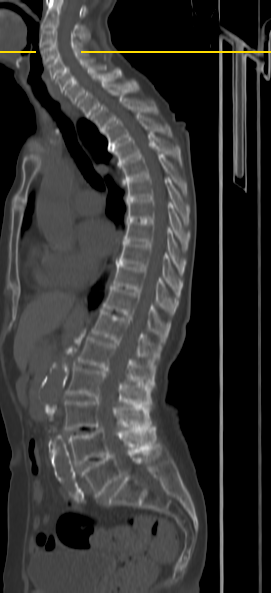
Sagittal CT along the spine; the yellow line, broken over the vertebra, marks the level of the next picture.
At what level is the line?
The line runs through the body of C4.
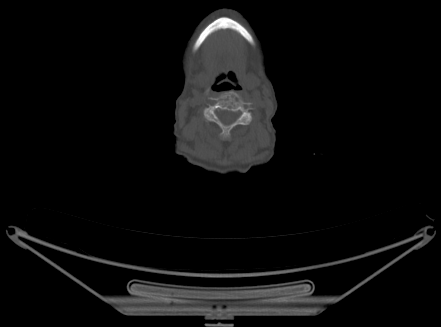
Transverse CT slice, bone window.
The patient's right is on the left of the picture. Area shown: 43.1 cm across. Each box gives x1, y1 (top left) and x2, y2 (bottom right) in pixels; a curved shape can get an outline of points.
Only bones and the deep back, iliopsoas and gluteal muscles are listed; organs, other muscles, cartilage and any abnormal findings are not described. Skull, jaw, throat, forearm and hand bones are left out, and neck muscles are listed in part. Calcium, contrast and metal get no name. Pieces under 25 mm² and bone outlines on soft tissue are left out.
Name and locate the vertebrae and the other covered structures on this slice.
C4 vertebra: x1=205 y1=93 x2=250 y2=137